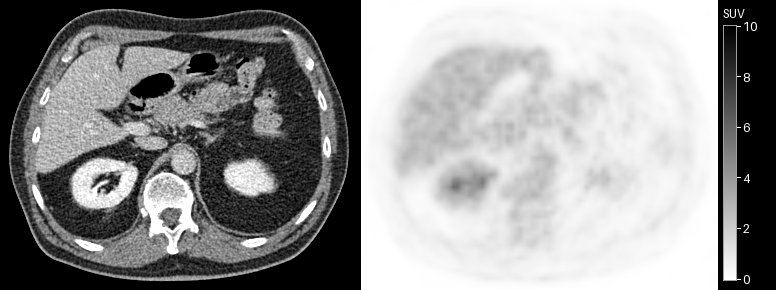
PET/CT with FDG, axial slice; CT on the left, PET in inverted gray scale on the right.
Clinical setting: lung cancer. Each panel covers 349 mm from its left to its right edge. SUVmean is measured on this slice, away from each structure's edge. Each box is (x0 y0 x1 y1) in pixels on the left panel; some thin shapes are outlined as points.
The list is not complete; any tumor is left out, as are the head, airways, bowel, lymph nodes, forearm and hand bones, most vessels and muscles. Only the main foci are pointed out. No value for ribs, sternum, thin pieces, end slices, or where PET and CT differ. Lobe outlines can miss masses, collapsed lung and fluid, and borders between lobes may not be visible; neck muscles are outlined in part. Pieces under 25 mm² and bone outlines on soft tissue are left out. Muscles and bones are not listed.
Abdomen.
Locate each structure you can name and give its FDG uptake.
Anatomy and uptake:
Left adrenal gland: (200 129 222 145)
Left kidney: (223 159 274 194)
Right kidney: (71 157 137 208); SUVmean 2.6, similar to the liver
Liver: (35 45 188 171); SUVmean 2.5
Pancreas: (155 94 203 125); SUVmean 2.0, below the liver
Stomach: (129 51 220 105); SUVmean 0.9, well below the liver
Aorta: (171 149 196 173); SUVmean 2.4, similar to the liver
Inferior vena cava: (137 137 167 148); SUVmean 2.0, below the liver
Portal and splenic vein: (124 122 150 134) and (188 120 203 127)
Increased uptake in or close to the right kidney lies at (88 174 124 191); peak SUV 5.7 in this picture.